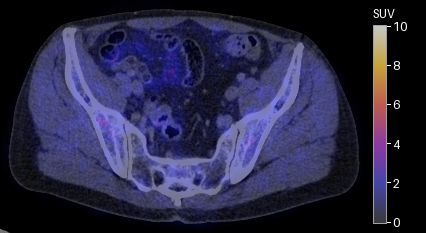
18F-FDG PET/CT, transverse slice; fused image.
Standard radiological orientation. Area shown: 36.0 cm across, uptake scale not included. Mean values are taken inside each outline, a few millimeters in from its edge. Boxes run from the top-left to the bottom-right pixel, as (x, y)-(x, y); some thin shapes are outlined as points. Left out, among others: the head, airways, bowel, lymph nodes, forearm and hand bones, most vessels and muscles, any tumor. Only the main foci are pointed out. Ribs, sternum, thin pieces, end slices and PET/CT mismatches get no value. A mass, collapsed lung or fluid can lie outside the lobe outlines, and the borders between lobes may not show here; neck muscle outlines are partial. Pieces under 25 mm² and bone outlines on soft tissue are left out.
Pelvic level.
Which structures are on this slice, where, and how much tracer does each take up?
Anatomy and uptake:
- Left iliac artery: (236, 73)-(245, 79)
- Right iliac artery: (127, 71)-(134, 76)
- Left iliac vein: (226, 85)-(237, 99)
- Right iliac vein: (130, 80)-(143, 95)
- Left deep back muscles: (192, 196)-(211, 207)
- Right deep back muscles: (142, 191)-(171, 206); SUVmean about 0.9
- Left gluteus maximus: (227, 142)-(331, 202); SUVmean about 0.9
- Right gluteus maximus: outline (42, 134) (55, 137) (101, 170) (125, 180) (135, 193) (135, 201) (47, 172) (38, 158); SUVmean about 0.9
- Left gluteus medius: outline (318, 66) (328, 74) (334, 97) (331, 129) (272, 158) (262, 158) (269, 143) (312, 104) (313, 79); SUVmean about 1.2
- Right gluteus medius: outline (42, 56) (48, 59) (49, 82) (55, 96) (65, 110) (94, 134) (100, 146) (97, 153) (85, 152) (68, 138) (42, 129) (36, 122) (30, 104) (30, 90) (33, 71); SUVmean about 1.2
- Left gluteus minimus: outline (304, 56) (317, 63) (308, 102) (294, 118) (278, 125) (276, 120) (298, 93) (299, 68); SUVmean about 1.2
- Right gluteus minimus: outline (58, 43) (63, 53) (64, 81) (88, 119) (79, 118) (56, 92) (52, 62) (53, 50); SUVmean about 1.1
- Left iliopsoas: (236, 46)-(292, 113); SUVmean about 1.2
- Right iliopsoas: (78, 51)-(129, 109); SUVmean about 1.3
- Left ilium: outline (298, 43) (303, 47) (297, 93) (272, 123) (249, 172) (232, 182) (230, 165) (238, 139) (236, 123) (272, 101) (283, 85); SUVmean about 1.7
- Right ilium: outline (65, 28) (75, 30) (75, 53) (88, 89) (102, 105) (117, 111) (125, 120) (123, 132) (128, 165) (123, 176) (112, 169) (89, 113) (65, 81) (65, 45) (62, 39); SUVmean about 1.7
- Sacrum: (126, 123)-(235, 206); SUVmean about 1.2